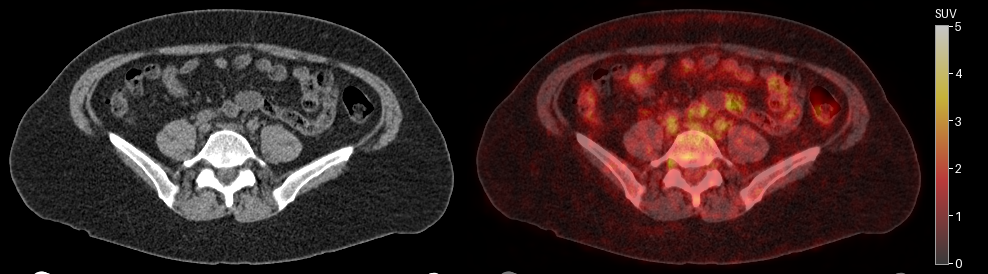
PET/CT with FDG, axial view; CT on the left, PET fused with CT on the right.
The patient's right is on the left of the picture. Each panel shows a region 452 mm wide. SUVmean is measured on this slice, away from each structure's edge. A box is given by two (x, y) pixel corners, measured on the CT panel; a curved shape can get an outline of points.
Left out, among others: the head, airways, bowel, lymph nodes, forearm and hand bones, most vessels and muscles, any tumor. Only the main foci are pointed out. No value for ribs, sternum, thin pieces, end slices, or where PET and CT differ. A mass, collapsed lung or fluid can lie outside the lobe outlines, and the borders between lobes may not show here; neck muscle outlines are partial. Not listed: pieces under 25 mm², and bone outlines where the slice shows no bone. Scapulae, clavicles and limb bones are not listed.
Lower abdomen, at the iliac crests.
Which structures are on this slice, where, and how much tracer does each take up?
Structures:
- Left iliac artery: (247, 120)-(258, 131)
- Right iliac artery: (196, 109)-(214, 122)
- Left iliac vein: (222, 123)-(246, 134)
- Right iliac vein: (198, 121)-(209, 133)
- Left deep back muscles: (236, 189)-(272, 220); SUVmean 0.9
- Right deep back muscles: (179, 181)-(223, 219); SUVmean 0.9
- Left gluteus medius: outline (336, 167) (344, 167) (340, 176) (309, 193) (302, 193) (305, 184)
- Right gluteus medius: outline (113, 150) (120, 150) (138, 164) (149, 178) (150, 186) (145, 185) (126, 166) (122, 165) (116, 159)
- Left psoas: (259, 126)-(298, 160); SUVmean 1.4
- Right psoas: (158, 120)-(195, 157); SUVmean 1.3
- Left hip bone: outline (349, 146) (352, 146) (352, 151) (348, 159) (333, 163) (308, 179) (297, 190) (294, 199) (279, 209) (273, 190) (302, 167); SUVmean 1.4
- Right hip bone: outline (108, 132) (157, 164) (169, 182) (177, 186) (172, 206) (159, 197) (155, 183) (144, 169) (111, 142); SUVmean 1.4
- Vertebra: (185, 130)-(254, 166) and outline (208, 174) (222, 187) (231, 187) (241, 174) (249, 178) (252, 185) (248, 183) (235, 189) (232, 192) (231, 205) (227, 205) (225, 195) (220, 189) (199, 185) (199, 181); SUVmean 2.2